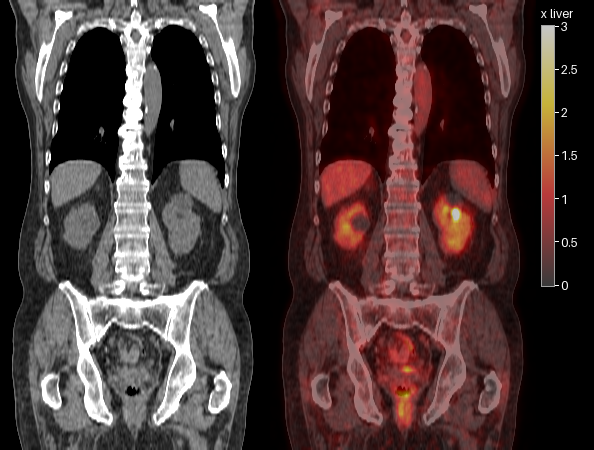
18F-FDG PET/CT, coronal view; left: CT; right: fused PET/CT.
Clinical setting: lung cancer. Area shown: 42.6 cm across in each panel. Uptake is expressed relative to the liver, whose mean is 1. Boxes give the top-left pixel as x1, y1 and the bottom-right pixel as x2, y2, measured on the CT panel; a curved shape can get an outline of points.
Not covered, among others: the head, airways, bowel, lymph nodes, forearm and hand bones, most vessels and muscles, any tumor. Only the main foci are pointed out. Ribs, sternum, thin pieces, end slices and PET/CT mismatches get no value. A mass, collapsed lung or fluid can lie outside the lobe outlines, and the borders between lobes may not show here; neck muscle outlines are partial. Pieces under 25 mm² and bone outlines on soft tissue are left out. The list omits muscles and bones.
The plane lies in the back part of the trunk.
Left kidney x1=162 y1=194 x2=200 y2=252: about 1.5 x liver. Right kidney, x1=64 y1=203 x2=99 y2=246, about 1.1 x liver. Liver, x1=51 y1=162 x2=101 y2=205, here 1.0 times the whole liver's mean. The lower lobe of the left lung is at x1=152 y1=53 x2=224 y2=183, about 0.2 x liver. The lower lobe of the right lung is at x1=51 y1=62 x2=124 y2=180, about 0.2 x liver. Upper lobe of the left lung, x1=152 y1=25 x2=209 y2=74, about 0.2 x liver. Upper lobe of the right lung x1=66 y1=28 x2=124 y2=80: about 0.2 x liver. Spleen, x1=180 y1=159 x2=221 y2=211, about 0.7 x liver. Aorta x1=144 y1=62 x2=161 y2=133: about 0.8 x liver.
Increased uptake in or close to the left kidney lies at x1=181 y1=209 x2=190 y2=221; peak above the display maximum of 3 x liver.
There is increased uptake at x1=136 y1=369 x2=138 y2=371 (up to 2.1 x liver).